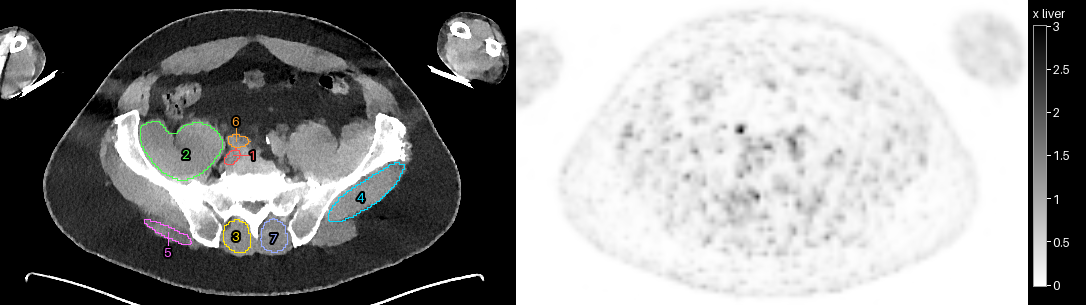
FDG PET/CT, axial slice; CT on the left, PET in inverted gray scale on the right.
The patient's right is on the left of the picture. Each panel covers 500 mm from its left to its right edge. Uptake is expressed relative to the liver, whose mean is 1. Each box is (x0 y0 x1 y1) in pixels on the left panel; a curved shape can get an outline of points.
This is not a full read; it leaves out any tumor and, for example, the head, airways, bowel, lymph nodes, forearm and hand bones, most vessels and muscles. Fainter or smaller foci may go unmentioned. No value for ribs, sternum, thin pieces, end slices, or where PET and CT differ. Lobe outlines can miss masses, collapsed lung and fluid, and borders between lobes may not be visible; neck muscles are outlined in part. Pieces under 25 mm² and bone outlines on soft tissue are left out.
Pelvis.
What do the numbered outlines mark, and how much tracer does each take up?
1: right iliac vein
2: right iliopsoas, mean uptake 0.3 times the liver's
3: right deep back muscles, mean uptake 0.2 times the liver's
4: left gluteus medius, mean uptake 0.3 times the liver's
5: right gluteus maximus, mean uptake 0.2 times the liver's
6: right iliac artery
7: left deep back muscles, mean uptake 0.3 times the liver's
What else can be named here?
Left iliac artery: (268 133 277 141)
Left iliac vein: (271 139 285 158)
Left gluteus maximus: (318 222 356 243); mean uptake 0.3 times the liver's
Right gluteus medius: outline 106,161 119,162 168,197 182,211 185,221 182,224 169,223 129,200 107,175 104,169; mean uptake 0.2 times the liver's
Left iliopsoas: (286 114 376 178); mean uptake 0.2 times the liver's
Left ilium: outline 378,112 395,116 403,126 403,134 399,131 398,139 403,144 404,157 378,166 342,189 327,206 311,240 295,246 288,231 293,216 312,197 316,184 335,183 364,160 375,139; mean uptake 0.3 times the liver's
Right ilium: outline 132,109 139,110 137,137 149,162 173,183 181,186 191,183 191,197 200,201 220,224 215,248 193,238 183,210 163,186 133,171 121,158 115,146 118,139 115,118; mean uptake 0.3 times the liver's
Sacrum: (190 172 315 237); mean uptake 0.5 times the liver's
There is also increased uptake at (222 127 226 132) (peak above 3 times the liver's mean, the top of the scale), outside the named organs.